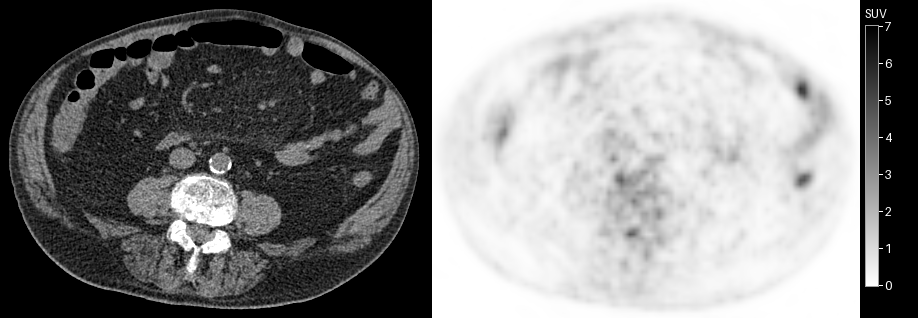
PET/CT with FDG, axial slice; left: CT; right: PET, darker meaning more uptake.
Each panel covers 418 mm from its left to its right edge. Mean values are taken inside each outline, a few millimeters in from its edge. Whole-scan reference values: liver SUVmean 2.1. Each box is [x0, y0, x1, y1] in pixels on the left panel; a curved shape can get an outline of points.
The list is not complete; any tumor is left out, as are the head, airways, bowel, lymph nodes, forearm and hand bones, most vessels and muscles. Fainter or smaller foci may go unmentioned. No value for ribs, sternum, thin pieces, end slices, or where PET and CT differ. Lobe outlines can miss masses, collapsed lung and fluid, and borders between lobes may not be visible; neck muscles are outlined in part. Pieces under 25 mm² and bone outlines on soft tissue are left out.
The slice passes through the abdomen.
Aorta, [209, 153, 230, 172], SUVmean about 2.0, similar to the liver. Inferior vena cava, [169, 147, 194, 167], SUVmean about 1.8, similar to the liver. The left deep back muscles are at [200, 253, 265, 295], SUVmean about 0.8. Right deep back muscles, [126, 238, 184, 288], SUVmean about 0.7. Left psoas, [242, 193, 278, 232], SUVmean about 0.8. Right psoas [131, 176, 170, 215]: SUVmean about 0.9. Vertebrae (parts of two levels), [171, 176, 236, 224] and [166, 219, 185, 238] and outline 182,230 198,249 194,255 196,261 194,262 194,268 190,271 188,264 194,255 194,247 191,246 185,249 178,241 172,240 174,235 and [215, 230, 230, 249] and [203, 238, 224, 252], SUVmean about 2.0.
There is increased uptake outside the named organs at [366, 84, 374, 96] and [367, 176, 373, 183] (brightest of these: peak SUV 5.5 in this picture).